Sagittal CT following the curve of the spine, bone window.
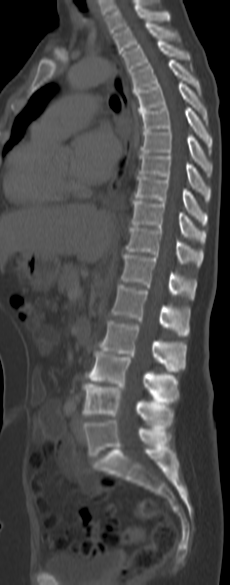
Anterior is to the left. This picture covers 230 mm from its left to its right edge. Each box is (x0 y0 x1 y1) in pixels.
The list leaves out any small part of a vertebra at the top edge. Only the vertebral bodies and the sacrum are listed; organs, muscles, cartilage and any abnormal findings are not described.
The C7 vertebra is at (100 0 114 11) (cut by the top edge). T1: (106 13 123 29). The T2 vertebra is at (114 30 133 48). T3 at (124 49 144 68). The T4 vertebra is at (132 68 155 89). T5: (137 87 164 110). The T6 vertebra is at (142 110 170 128). T7: (143 132 171 152). T8: (142 156 170 176). T9 at (137 179 168 200). T10: (133 202 164 224). T11 at (129 230 161 251). The T12 vertebra is at (123 255 155 283). L1: (112 286 145 317). L2 at (102 322 137 353). The L3 vertebra is at (90 353 128 383). L4 at (85 384 119 413). The L5 vertebra is at (85 420 119 454). The sacrum and coccyx are at (93 447 191 566).